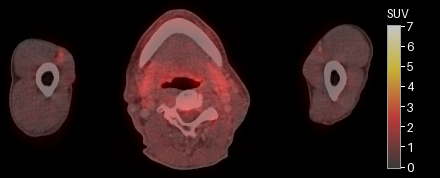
PET/CT with FDG, axial view; fused image.
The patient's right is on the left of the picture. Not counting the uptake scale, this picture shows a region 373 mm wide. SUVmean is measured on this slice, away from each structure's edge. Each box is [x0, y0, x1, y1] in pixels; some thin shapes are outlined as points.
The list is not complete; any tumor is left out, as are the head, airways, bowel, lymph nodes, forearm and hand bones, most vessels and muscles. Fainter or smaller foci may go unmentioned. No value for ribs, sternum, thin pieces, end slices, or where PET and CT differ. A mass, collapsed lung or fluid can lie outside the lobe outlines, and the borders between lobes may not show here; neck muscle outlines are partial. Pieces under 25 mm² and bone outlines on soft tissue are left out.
Level of the middle cervical spine.
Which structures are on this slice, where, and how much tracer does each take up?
[{"structure": "left humerus", "location": "[324, 60, 345, 100]", "uptake": "SUVmean about 0.4"}, {"structure": "right humerus", "location": "[36, 62, 58, 96]", "uptake": "SUVmean about 0.3"}, {"structure": "cervical vertebrae (parts of two levels)", "location": "[177, 91, 196, 110] and [197, 97, 200, 107] and outline 161,104 169,109 174,108 184,123 191,123 206,111 216,117 201,120 193,129 192,136 184,134 164,117 163,111 157,110 and [209, 108, 216, 114]", "uptake": "SUVmean about 1.4"}]